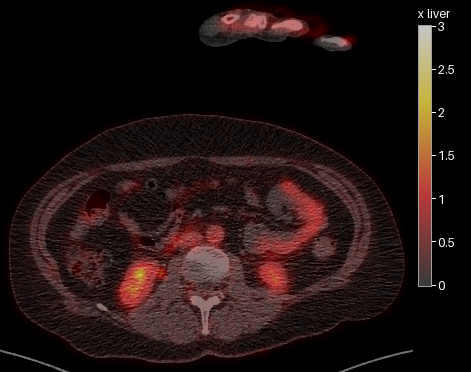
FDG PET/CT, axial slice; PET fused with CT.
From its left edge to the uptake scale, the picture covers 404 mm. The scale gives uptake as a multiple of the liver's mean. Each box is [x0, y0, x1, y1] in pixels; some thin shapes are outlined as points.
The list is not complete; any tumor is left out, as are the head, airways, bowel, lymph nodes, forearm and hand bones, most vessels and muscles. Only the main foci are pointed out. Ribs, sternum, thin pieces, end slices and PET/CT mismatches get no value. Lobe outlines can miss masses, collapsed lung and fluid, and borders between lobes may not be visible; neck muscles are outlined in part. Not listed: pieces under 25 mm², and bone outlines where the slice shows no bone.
The slice passes through the abdomen.
Outlined structures:
- Left kidney: [258, 262, 288, 290]; about 1.1 x liver
- Right kidney: [118, 257, 159, 305]; about 1.2 x liver
- Aorta: [206, 225, 223, 242]; about 0.7 x liver
- IVC: [178, 231, 200, 247]
- Left paraspinal muscles: [211, 300, 275, 337]; about 0.2 x liver
- Right paraspinal muscles: [132, 303, 198, 341]; about 0.2 x liver
- Left psoas muscle: [229, 255, 244, 290]; about 0.3 x liver
- Right psoas muscle: [160, 258, 179, 293]; about 0.2 x liver
- Vertebrae (parts of two levels): [186, 246, 227, 268] and outline 194,295 202,298 205,302 208,298 218,297 218,304 214,304 208,309 207,333 203,333 202,311 198,305 192,304 191,298; about 0.3 x liver
- Right rib: [97, 305, 107, 310]